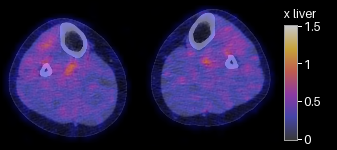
FDG PET/CT, axial slice; PET fused with CT.
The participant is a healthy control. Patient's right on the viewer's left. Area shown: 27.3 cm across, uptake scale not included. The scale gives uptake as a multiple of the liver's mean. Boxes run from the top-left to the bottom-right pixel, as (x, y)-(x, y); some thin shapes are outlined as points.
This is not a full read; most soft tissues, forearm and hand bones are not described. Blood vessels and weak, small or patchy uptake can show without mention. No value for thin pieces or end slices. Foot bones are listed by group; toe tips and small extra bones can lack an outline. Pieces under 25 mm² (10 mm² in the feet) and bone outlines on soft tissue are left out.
Lower legs.
| Structure | Location | Uptake |
|---|---|---|
| left fibula | (225, 55)-(237, 68) | - |
| right fibula | (40, 63)-(51, 76) | - |
| left tibia | (188, 13)-(215, 49) | mean uptake 0.1 times the liver's |
| right tibia | (59, 22)-(87, 58) | mean uptake 0.1 times the liver's |